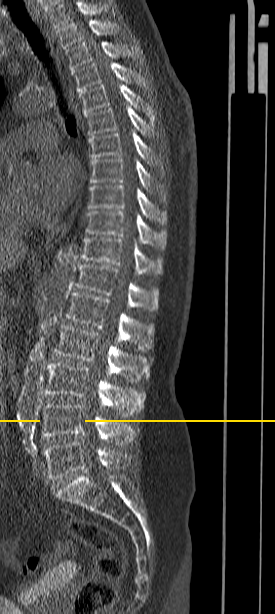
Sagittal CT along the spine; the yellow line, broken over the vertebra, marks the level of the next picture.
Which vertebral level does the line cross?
The line runs through the body of L4.
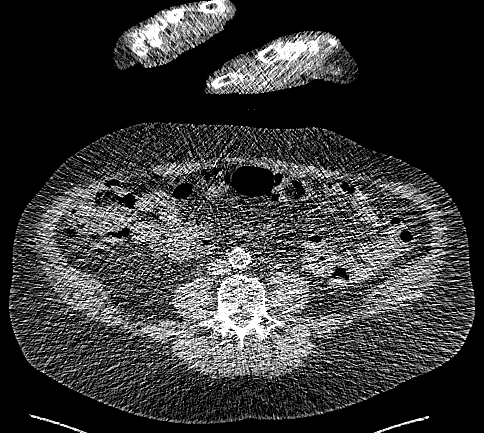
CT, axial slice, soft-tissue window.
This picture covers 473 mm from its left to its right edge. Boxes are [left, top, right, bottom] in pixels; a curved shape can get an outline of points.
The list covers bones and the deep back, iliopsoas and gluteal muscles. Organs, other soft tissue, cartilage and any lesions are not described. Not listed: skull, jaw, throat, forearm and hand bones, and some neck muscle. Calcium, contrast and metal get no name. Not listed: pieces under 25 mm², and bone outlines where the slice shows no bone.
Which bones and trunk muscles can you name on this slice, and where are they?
[{"structure": "L4", "location": "[201, 275, 283, 338]"}, {"structure": "left paraspinal muscles", "location": "[248, 327, 310, 376]"}, {"structure": "right paraspinal muscles", "location": "[174, 332, 236, 376]"}, {"structure": "left psoas muscle", "location": "[271, 273, 306, 314]"}, {"structure": "right psoas muscle", "location": "[174, 278, 212, 319]"}]